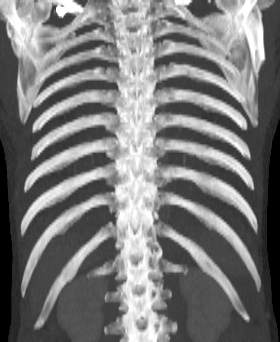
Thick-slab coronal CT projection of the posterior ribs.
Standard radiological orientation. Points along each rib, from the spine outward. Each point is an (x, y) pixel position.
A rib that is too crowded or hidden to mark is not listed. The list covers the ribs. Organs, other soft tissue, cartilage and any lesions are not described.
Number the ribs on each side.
Right 1st rib: (100, 7) (80, 15)
Left 1st rib: (157, 3) (178, 5)
Right 2nd rib: (102, 20) (82, 24) (63, 29)
Left 2nd rib: (159, 13) (178, 15)
Right 3rd rib: (104, 35) (84, 38)
Left 3rd rib: (162, 28) (182, 29)
Right 4th rib: (106, 53) (86, 55) (65, 61)
Left 4th rib: (164, 47) (185, 48) (206, 55)
Right 5th rib: (108, 75) (87, 75) (66, 82)
Left 5th rib: (166, 71) (187, 70) (208, 78)
Right 6th rib: (107, 95) (87, 97) (66, 105)
Left 6th rib: (166, 94) (187, 95) (207, 103)
Right 7th rib: (107, 119) (86, 122) (65, 131)
Left 7th rib: (165, 119) (186, 121) (207, 129)
Right 8th rib: (107, 144) (87, 148) (66, 158)
Left 8th rib: (166, 143) (186, 148) (207, 154)
Right 9th rib: (108, 172) (87, 178) (66, 188)
Left 9th rib: (166, 173) (187, 174) (208, 183)
Right 10th rib: (107, 198) (86, 205) (65, 220)
Left 10th rib: (166, 198) (186, 204) (207, 217)
Right 11th rib: (107, 231) (87, 248) (68, 272)
Left 11th rib: (165, 230) (187, 244) (209, 266)
Right 12th rib: (109, 268) (89, 274)
Left 12th rib: (168, 266)